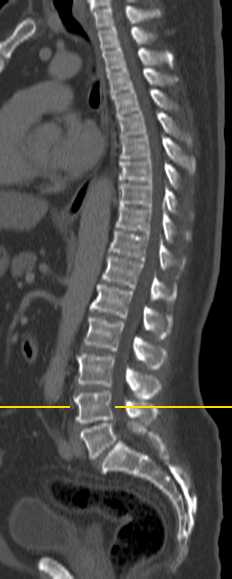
The yellow line on this side view shows where the following axial slice lies.
The line crosses the L4 vertebral body.
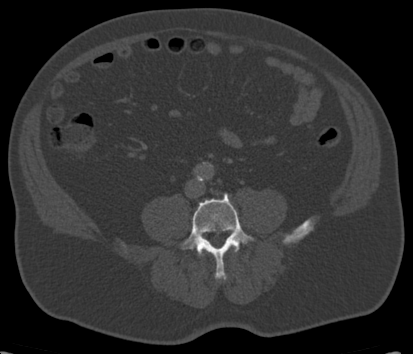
Transverse CT slice, bone window.
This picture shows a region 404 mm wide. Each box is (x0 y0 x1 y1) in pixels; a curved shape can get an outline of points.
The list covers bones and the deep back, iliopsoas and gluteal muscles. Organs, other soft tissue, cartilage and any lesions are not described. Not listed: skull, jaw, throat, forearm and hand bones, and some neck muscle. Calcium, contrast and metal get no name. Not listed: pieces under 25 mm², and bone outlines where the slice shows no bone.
The L4 vertebra is at outline 225,196 235,210 242,232 252,239 240,241 236,250 233,244 227,248 222,254 225,278 217,278 213,253 205,249 199,252 196,246 182,249 182,243 191,235 194,213 200,203 222,200. Left iliac bone at (283 216 318 244). Right iliac bone: (120 242 127 253). Left paraspinal muscles at (226 247 282 301). Right paraspinal muscles at (153 254 213 304). Left psoas muscle: (237 190 284 232). Right psoas muscle: (143 196 190 239).